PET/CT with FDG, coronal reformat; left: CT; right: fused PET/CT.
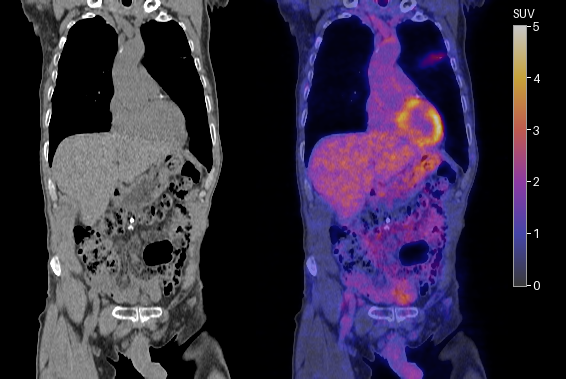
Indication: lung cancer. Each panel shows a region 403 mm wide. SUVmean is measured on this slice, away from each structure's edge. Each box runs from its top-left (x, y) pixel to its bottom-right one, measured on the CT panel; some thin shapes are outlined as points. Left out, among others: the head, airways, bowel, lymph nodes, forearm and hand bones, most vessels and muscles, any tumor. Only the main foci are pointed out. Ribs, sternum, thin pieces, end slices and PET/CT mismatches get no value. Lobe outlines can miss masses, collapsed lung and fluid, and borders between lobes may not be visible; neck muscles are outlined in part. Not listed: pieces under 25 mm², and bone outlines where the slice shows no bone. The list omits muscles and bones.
The plane lies in the middle of the trunk.
Bladder at (139, 295) to (148, 303). The liver is at (52, 133) to (171, 224), mean SUV 2.3. Lower lobe of the left lung, (190, 114) to (211, 170), mean SUV 0.3, well below the liver. Lower lobe of the right lung (48, 103) to (109, 164): mean SUV 0.2, well below the liver. The middle lobe of the right lung is at (52, 84) to (112, 119), mean SUV 0.3, well below the liver. Upper lobe of the left lung (141, 21) to (205, 134): mean SUV 0.4, well below the liver. Upper lobe of the right lung, (56, 17) to (116, 87), mean SUV 0.3, well below the liver. Stomach with its contents (112, 152) to (183, 207): mean SUV 2.1, similar to the liver. Left lobe of the thyroid: (126, 2) to (134, 14). The right lobe of the thyroid is at (112, 0) to (125, 14), mean SUV 1.0, below the liver. Heart muscle, outline (154, 98) (169, 99) (183, 111) (187, 128) (187, 136) (183, 143) (168, 142) (149, 132) (145, 127) (140, 113) (148, 108) (149, 101), mean SUV 3.4, above the liver. Right atrium, (109, 92) to (134, 130), mean SUV 1.8, below the liver. The left ventricle is at (153, 105) to (183, 142) and (144, 105) to (147, 110), mean SUV 2.5, similar to the liver. Right ventricle, (124, 113) to (155, 136), mean SUV 2.2, similar to the liver. Aorta, (113, 39) to (144, 104), mean SUV 1.7, below the liver. Right external iliac or femoral artery at (88, 287) to (96, 299). Right femoral artery at (86, 317) to (89, 324). Right external iliac or femoral vein at (92, 295) to (99, 318). Portal or splenic vein: (115, 158) to (119, 160). Pulmonary artery, (137, 66) to (158, 97), mean SUV 1.8, below the liver.